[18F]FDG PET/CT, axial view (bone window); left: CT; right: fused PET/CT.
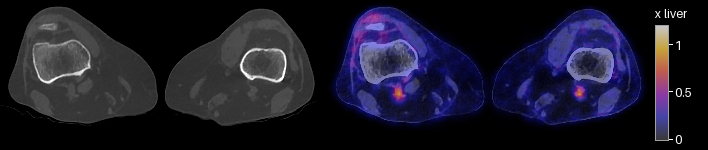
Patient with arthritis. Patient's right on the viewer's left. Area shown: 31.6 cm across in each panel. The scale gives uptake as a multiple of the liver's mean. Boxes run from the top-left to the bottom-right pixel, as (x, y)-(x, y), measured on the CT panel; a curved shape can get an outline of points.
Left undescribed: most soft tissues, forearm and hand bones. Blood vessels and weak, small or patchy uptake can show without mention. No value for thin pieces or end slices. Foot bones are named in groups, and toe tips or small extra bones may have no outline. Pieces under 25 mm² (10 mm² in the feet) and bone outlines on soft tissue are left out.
Level of the knees.
[{"structure": "left femur", "location": "(238, 46)-(287, 82)", "uptake": "about 0.1 x liver"}, {"structure": "right femur", "location": "(33, 37)-(91, 83)", "uptake": "about 0.1 x liver"}, {"structure": "right kneecap", "location": "(34, 17)-(59, 30)"}]